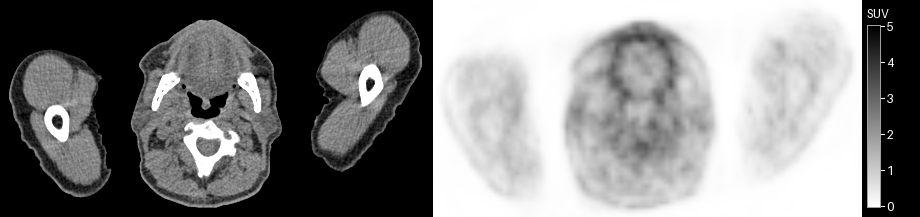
18F-FDG PET/CT, axial slice; left: CT; right: PET, darker meaning more uptake.
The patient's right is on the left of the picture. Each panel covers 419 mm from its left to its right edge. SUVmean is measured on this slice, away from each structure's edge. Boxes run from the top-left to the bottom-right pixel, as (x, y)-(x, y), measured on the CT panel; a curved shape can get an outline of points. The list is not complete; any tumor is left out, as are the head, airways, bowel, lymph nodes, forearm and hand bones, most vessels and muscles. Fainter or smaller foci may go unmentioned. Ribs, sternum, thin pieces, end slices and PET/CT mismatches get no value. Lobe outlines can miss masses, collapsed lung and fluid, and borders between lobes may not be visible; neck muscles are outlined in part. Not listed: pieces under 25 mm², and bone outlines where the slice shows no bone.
Level of the upper cervical spine.
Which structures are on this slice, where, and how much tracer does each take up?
On this slice:
- Left humerus: (359, 64)-(382, 106); SUVmean 0.8
- Right humerus: (45, 105)-(68, 141); SUVmean 0.7
- Cervical vertebra: outline (207, 121) (212, 121) (223, 132) (221, 136) (227, 145) (231, 144) (228, 131) (235, 132) (238, 140) (232, 145) (232, 153) (222, 154) (213, 163) (209, 174) (199, 176) (196, 158) (184, 140) (193, 129) (185, 130) (185, 126) (188, 123) (204, 125); SUVmean 2.0